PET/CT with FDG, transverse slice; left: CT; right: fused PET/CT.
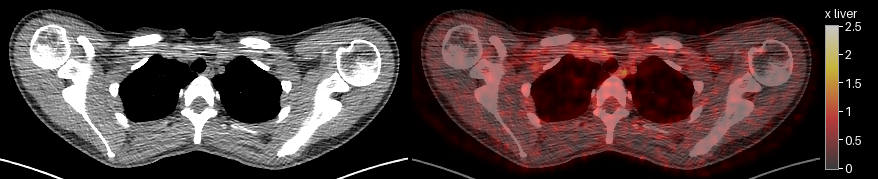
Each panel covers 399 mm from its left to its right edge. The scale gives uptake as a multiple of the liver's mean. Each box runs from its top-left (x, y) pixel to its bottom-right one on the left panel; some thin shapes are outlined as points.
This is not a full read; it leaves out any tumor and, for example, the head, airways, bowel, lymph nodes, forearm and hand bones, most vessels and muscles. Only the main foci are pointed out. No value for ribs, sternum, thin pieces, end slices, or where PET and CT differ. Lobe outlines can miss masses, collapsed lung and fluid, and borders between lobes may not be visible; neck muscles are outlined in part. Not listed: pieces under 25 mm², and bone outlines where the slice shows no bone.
The slice passes through the chest.
Outlined structures:
Upper lobe of the left lung: (213, 57) to (281, 122); about 0.2 x liver
Upper lobe of the right lung: (119, 55) to (195, 120); about 0.3 x liver
Left paraspinal muscles: (204, 119) to (231, 141); about 0.4 x liver
Right paraspinal muscles: (166, 119) to (193, 140); about 0.3 x liver
Left clavicle: (241, 38) to (269, 49)
Right clavicle: (128, 35) to (161, 46)
Left humerus: (336, 39) to (380, 86); about 0.2 x liver
Right humerus: (29, 25) to (70, 69); about 0.2 x liver
Left scapula: outline (335, 72) (349, 86) (348, 90) (333, 94) (341, 103) (341, 109) (320, 125) (308, 142) (280, 155) (283, 144) (301, 127) (307, 126) (314, 115) (313, 98) (317, 83); about 0.3 x liver
Right scapula: outline (80, 36) (88, 40) (93, 50) (85, 111) (106, 140) (112, 156) (108, 155) (105, 145) (83, 117) (62, 96) (69, 81) (59, 77) (57, 72) (70, 57) (75, 60) (85, 57) (77, 40); about 0.4 x liver
Vertebrae (parts of two levels): (194, 76) to (208, 81) and (184, 82) to (213, 104) and outline (183, 110) (191, 110) (195, 115) (200, 115) (206, 110) (216, 112) (203, 122) (199, 143) (194, 141) (194, 124) (190, 118) (181, 114)
Right ribs: (132, 58) to (148, 69) and (110, 84) to (117, 95) and (115, 113) to (128, 126)
Left ribs: (254, 61) to (268, 69) and (281, 81) to (290, 91) and (277, 107) to (288, 121) and (232, 124) to (254, 132)